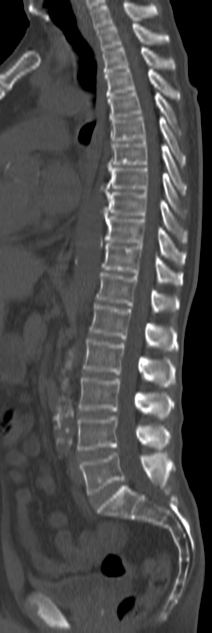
Sagittal CT following the curve of the spine, bone window.
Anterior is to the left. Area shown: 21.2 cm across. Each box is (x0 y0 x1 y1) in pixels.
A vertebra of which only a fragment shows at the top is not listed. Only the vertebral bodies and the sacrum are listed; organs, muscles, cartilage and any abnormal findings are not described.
T1: (91 7 110 26). The T2 vertebra is at (98 28 119 47). The T3 vertebra is at (104 50 127 70). T4: (106 72 133 93). T5: (108 94 139 116). T6: (111 120 144 140). The T7 vertebra is at (114 144 147 164). T8 at (109 168 147 188). T9 at (109 193 146 215). T10 at (106 216 144 242). T11: (105 246 141 271). T12 at (98 273 134 302). L1: (90 306 130 335). L2: (84 339 122 371). L3: (80 378 118 409). L4: (78 417 116 449). L5 at (81 454 122 492). Sacrum and coccyx at (98 486 193 620).